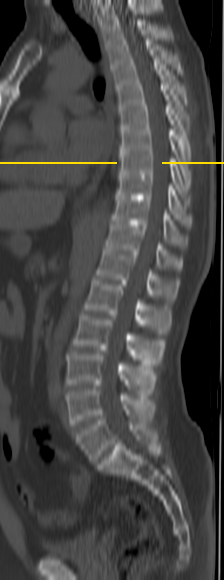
Sagittal CT along the spine; the yellow line, broken over the vertebra, marks the level of the next picture.
The slice is at T8.
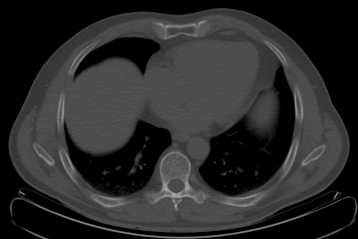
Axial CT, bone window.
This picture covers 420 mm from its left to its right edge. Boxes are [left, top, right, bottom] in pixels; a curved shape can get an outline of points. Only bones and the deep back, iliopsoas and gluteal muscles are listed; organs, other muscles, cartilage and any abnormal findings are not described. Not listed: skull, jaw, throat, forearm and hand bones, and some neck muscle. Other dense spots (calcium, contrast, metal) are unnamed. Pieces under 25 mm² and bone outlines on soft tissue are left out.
[{"structure": "part of T7", "location": "[172, 199, 180, 207]"}, {"structure": "T8", "location": "[149, 151, 204, 203]"}, {"structure": "left rib 5", "location": "[266, 41, 287, 66]"}, {"structure": "left rib 6", "location": "[294, 89, 302, 121]"}, {"structure": "left rib 7", "location": "[282, 141, 297, 178]"}, {"structure": "left rib 8", "location": "[219, 193, 260, 206]"}, {"structure": "right rib 5", "location": "[68, 45, 92, 74]"}, {"structure": "right rib 6", "location": "[57, 93, 63, 129]"}, {"structure": "right rib 7", "location": "[59, 150, 76, 183]"}, {"structure": "right rib 8", "location": "[94, 195, 127, 207]"}, {"structure": "sternum", "location": "[163, 23, 198, 38]"}, {"structure": "left scapula", "location": "[301, 145, 324, 165]"}, {"structure": "right scapula", "location": "[34, 144, 54, 164]"}, {"structure": "left paraspinal muscles", "location": "[181, 200, 222, 218]"}, {"structure": "right paraspinal muscles", "location": "[132, 200, 172, 219]"}]